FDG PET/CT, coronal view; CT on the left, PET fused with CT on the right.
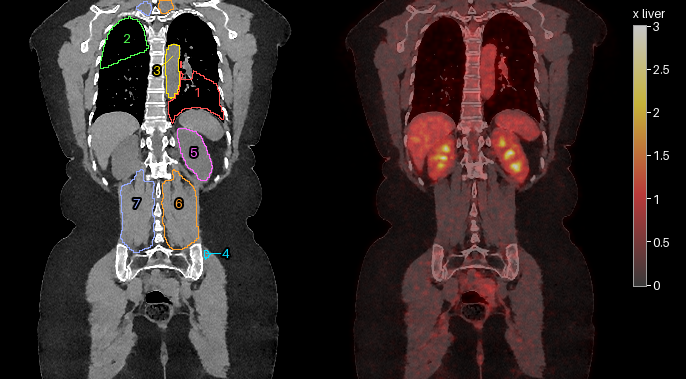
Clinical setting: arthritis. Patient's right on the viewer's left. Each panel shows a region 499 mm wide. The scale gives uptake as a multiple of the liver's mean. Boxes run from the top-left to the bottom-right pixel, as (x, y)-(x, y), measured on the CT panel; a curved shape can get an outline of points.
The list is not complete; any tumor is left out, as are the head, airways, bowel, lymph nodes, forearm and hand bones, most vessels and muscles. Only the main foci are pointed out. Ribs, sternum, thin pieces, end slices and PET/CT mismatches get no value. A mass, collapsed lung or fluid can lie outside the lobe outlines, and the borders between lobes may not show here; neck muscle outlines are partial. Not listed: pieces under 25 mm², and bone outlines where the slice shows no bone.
The plane lies in the back part of the trunk.
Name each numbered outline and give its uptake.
1: lower lobe of the left lung, about 0.3 x liver
2: upper lobe of the right lung, about 0.2 x liver
3: aorta, about 0.9 x liver
4: left gluteus medius
5: left kidney, about 1.3 x liver
6: left paraspinal muscles, about 0.2 x liver
7: right paraspinal muscles, about 0.2 x liver
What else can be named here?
Right kidney: (112, 138)-(134, 177); about 1.3 x liver
Liver: (91, 111)-(137, 168); mean uptake on this slice 1.0 times the whole liver's mean
Lower lobe of the right lung: (93, 51)-(148, 122); about 0.3 x liver
Upper lobe of the left lung: (166, 13)-(218, 82); about 0.3 x liver
Spleen: (179, 109)-(223, 139); about 0.8 x liver
Left gluteus maximus: (191, 254)-(224, 369); about 0.2 x liver
Right gluteus maximus: (89, 251)-(132, 378); about 0.3 x liver
Right gluteus medius: (112, 250)-(114, 257)
Left iliac bone: (190, 243)-(202, 278); about 0.4 x liver
Right iliac bone: (115, 243)-(127, 280); about 0.4 x liver
Sacrum: (127, 244)-(189, 278); about 0.2 x liver
Left scapula: outline (208, 0) (217, 0) (216, 5) (228, 16) (226, 25) (230, 30) (235, 30) (235, 37) (229, 37) (229, 30) (224, 25) (225, 16) (223, 12) (209, 5) (196, 5) (197, 3) (203, 3)
Right scapula: outline (93, 5) (103, 10) (116, 8) (117, 6) (117, 8) (112, 12) (100, 13) (92, 20) (90, 23) (90, 38) (87, 43) (87, 49) (85, 52) (82, 52) (81, 43) (90, 35) (90, 23) (94, 15) (91, 9)
Vertebrae (parts of 17 levels): (152, 0)-(156, 2) and (152, 6)-(159, 13) and (157, 10)-(173, 19) and (136, 11)-(154, 20) and (147, 26)-(165, 39) and (149, 41)-(165, 52) and (149, 53)-(163, 63) and (149, 64)-(163, 75) and (147, 76)-(164, 89) and (145, 90)-(164, 102) and (144, 105)-(165, 117) and (143, 120)-(167, 132) and (163, 135)-(167, 148) and (146, 136)-(151, 148) and (144, 150)-(176, 178) and (166, 173)-(170, 178) and (146, 174)-(148, 179) and (155, 183)-(160, 197) and (154, 203)-(160, 214) and (154, 219)-(162, 229) and (154, 233)-(163, 242); about 0.6 x liver
Right ribs: (119, 13)-(133, 17) and (104, 25)-(111, 33) and (144, 26)-(147, 32) and (98, 40)-(104, 49) and (96, 56)-(100, 64) and (94, 74)-(97, 84) and (93, 93)-(96, 103) and (89, 111)-(93, 124) and (88, 135)-(90, 147) and (140, 139)-(144, 147) and (93, 161)-(95, 170) and (102, 178)-(107, 184)
Left ribs: (174, 10)-(201, 17) and (207, 23)-(213, 29) and (165, 26)-(167, 32) and (214, 36)-(218, 45) and (216, 51)-(221, 62) and (218, 69)-(221, 80) and (218, 86)-(222, 99) and (222, 108)-(227, 119) and (168, 123)-(170, 128) and (226, 131)-(229, 144) and (169, 138)-(174, 145) and (224, 158)-(227, 167) and (214, 175)-(218, 182)
On PET there is increased uptake at (185, 141)-(187, 145), (189, 150)-(197, 157) and (195, 164)-(203, 170), in or next to the left kidney (highest among them: peak above the display maximum of 3 x liver). On PET there is increased uptake at (122, 164)-(126, 167), (123, 156)-(129, 159) and (127, 145)-(132, 150), in or next to the right kidney (brightest of these: peak above the display maximum of 3 x liver).